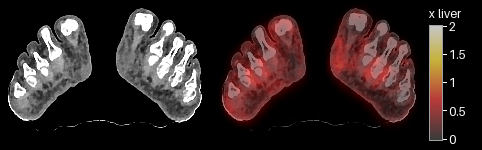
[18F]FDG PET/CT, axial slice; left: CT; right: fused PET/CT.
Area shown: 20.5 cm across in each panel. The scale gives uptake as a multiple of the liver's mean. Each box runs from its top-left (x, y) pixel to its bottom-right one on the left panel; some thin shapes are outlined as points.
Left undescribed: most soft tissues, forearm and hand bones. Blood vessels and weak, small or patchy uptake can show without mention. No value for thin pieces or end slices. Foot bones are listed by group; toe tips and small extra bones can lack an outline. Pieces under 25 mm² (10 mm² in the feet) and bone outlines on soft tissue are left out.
The slice passes through the ankles or feet.
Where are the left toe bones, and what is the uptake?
At (135, 12) to (152, 30) and (162, 35) to (181, 63) and (176, 43) to (192, 71) and (150, 38) to (163, 54) and (187, 63) to (197, 88) and (164, 21) to (172, 34); mean uptake 0.2 times the liver's.
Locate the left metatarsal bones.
At (149, 55) to (171, 76) and (172, 69) to (181, 83) and (185, 88) to (194, 100).
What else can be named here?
Right metatarsal and toe bones: (41, 28) to (60, 59) and (61, 18) to (77, 34) and (33, 49) to (48, 74) and (24, 61) to (35, 83) and (15, 83) to (23, 97)